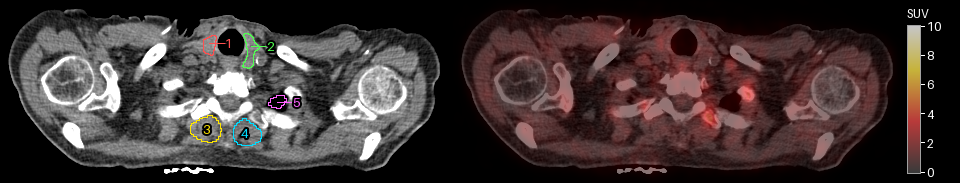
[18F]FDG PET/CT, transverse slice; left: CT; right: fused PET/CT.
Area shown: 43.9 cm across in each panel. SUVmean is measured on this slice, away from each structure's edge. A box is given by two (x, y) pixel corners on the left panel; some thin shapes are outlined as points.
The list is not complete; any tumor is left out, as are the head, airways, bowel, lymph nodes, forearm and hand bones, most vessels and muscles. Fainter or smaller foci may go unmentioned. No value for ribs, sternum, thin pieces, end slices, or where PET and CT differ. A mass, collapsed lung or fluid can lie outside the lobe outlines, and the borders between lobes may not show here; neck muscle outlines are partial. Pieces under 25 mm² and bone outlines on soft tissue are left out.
The slice passes through the thoracic inlet.
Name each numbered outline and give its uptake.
1: right thyroid lobe
2: left thyroid lobe
3: right deep back muscles, SUVmean 1.0
4: left deep back muscles, SUVmean 1.3
5: left upper lobe
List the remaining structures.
Left clavicle: (277, 45)-(307, 69)
Right clavicle: (139, 43)-(166, 71); SUVmean 0.7
Left humerus: (358, 66)-(406, 114); SUVmean 0.6
Right humerus: (41, 55)-(94, 104); SUVmean 0.5
Left scapula: (333, 99)-(377, 119) and (361, 133)-(381, 159); SUVmean 1.1
Right scapula: (78, 65)-(119, 110) and (62, 122)-(82, 147); SUVmean 1.3
Vertebrae (parts of two levels): (213, 72)-(247, 96) and (191, 98)-(218, 117) and outline (210, 103) (218, 105) (222, 111) (228, 114) (238, 111) (241, 106) (250, 106) (250, 108) (246, 113) (228, 122) (208, 107) and (250, 111)-(267, 127); SUVmean 1.5
Right ribs: (164, 80)-(181, 90) and (161, 98)-(201, 116)
Left ribs: (285, 88)-(300, 101) and (263, 110)-(296, 127)